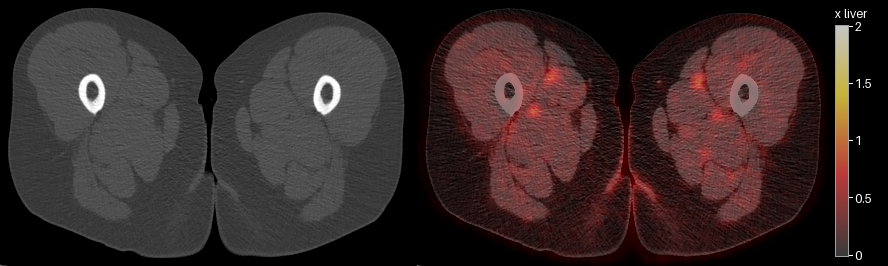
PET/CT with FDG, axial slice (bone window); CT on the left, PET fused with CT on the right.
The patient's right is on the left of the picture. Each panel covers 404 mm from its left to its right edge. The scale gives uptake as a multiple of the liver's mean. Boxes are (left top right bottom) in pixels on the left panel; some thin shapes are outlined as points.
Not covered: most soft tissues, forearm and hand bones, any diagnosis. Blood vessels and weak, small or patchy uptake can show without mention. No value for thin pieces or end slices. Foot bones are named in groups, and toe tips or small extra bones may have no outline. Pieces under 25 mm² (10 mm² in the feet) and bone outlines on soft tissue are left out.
Thighs.
Structures:
Right gluteus maximus: (77 171 126 217); about 0.3 x liver
Left femur: (312 73 341 115); about 0.2 x liver
Right femur: (77 72 105 115); about 0.2 x liver